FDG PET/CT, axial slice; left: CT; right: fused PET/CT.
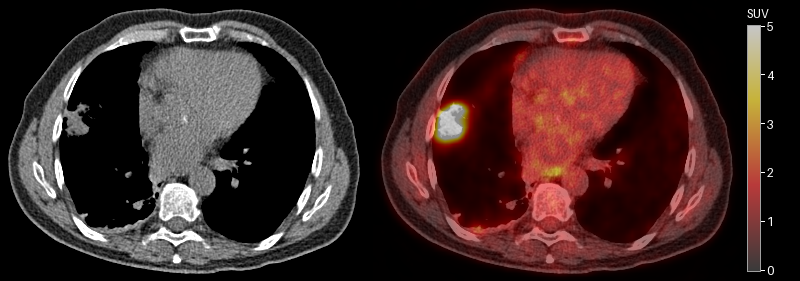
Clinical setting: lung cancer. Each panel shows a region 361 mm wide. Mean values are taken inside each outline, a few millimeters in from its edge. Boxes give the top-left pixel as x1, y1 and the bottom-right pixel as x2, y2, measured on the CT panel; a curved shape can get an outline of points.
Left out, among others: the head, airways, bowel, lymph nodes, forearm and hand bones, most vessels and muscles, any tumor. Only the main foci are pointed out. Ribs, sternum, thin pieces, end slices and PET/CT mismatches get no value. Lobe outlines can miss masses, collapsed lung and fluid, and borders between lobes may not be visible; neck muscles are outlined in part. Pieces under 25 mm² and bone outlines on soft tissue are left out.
Thoracic level.
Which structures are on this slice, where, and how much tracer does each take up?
On this slice:
- Left lower lobe: x1=202 y1=123 x2=313 y2=242; SUVmean 0.6
- Right lower lobe: x1=65 y1=142 x2=156 y2=225; SUVmean 0.6
- Right middle lobe: x1=60 y1=42 x2=152 y2=176; SUVmean 0.6
- Left upper lobe: x1=228 y1=43 x2=313 y2=145; SUVmean 0.5
- Myocardium: outline 233,52 247,52 258,60 262,74 261,95 252,115 241,127 222,133 217,128 236,116 248,98 253,81 248,65 242,61 229,65 212,98 205,104 194,101 191,96; SUVmean 1.7
- Left atrium: x1=153 y1=120 x2=216 y2=168; SUVmean 1.8
- Right atrium: x1=136 y1=82 x2=158 y2=135; SUVmean 1.7
- Left ventricle: x1=188 y1=62 x2=252 y2=127; SUVmean 1.7
- Right ventricle: x1=156 y1=49 x2=232 y2=95; SUVmean 1.5
- Aorta: x1=188 y1=166 x2=215 y2=195 and x1=159 y1=99 x2=181 y2=121; SUVmean 1.7
- Left deep back muscles: x1=182 y1=242 x2=230 y2=261; SUVmean 1.0
- Right deep back muscles: x1=126 y1=240 x2=172 y2=259; SUVmean 0.9
- Left scapula: x1=303 y1=187 x2=330 y2=220
- Right scapula: x1=33 y1=162 x2=55 y2=197
- Sternum: x1=180 y1=27 x2=213 y2=41
- Vertebrae (parts of two levels): x1=160 y1=183 x2=196 y2=221 and x1=143 y1=228 x2=208 y2=247 and x1=174 y1=254 x2=179 y2=262; SUVmean 1.7
- Right ribs: x1=105 y1=39 x2=122 y2=50 and x1=63 y1=69 x2=79 y2=99 and x1=52 y1=116 x2=61 y2=141 and x1=56 y1=160 x2=62 y2=188 and x1=74 y1=217 x2=106 y2=241
- Left ribs: x1=306 y1=82 x2=319 y2=119 and x1=313 y1=149 x2=321 y2=176 and x1=297 y1=186 x2=309 y2=215 and x1=254 y1=234 x2=281 y2=248
There is a focus of increased uptake in the right lung field, in or next to the right middle lobe (peak above SUV 5, the top of the scale), at x1=62 y1=103 x2=94 y2=141.